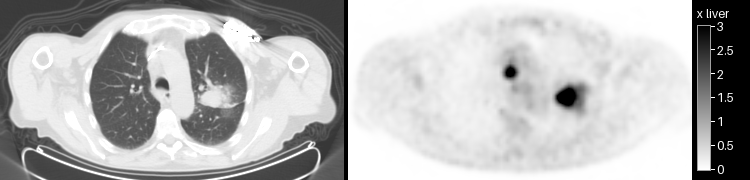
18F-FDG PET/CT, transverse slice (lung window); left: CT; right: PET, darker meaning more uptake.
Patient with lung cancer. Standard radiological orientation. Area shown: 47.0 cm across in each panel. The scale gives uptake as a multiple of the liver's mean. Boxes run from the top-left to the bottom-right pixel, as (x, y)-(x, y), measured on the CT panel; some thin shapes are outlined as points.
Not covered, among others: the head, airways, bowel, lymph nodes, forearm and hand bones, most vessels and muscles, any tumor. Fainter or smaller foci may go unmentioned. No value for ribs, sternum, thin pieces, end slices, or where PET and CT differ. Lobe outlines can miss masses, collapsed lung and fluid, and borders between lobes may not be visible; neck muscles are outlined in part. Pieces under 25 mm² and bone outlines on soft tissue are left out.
Thoracic level.
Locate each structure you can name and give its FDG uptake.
[{"structure": "left lower lobe", "location": "(181, 102)-(238, 145)", "uptake": "mean uptake 0.3 times the liver's"}, {"structure": "right lower lobe", "location": "(100, 103)-(159, 149)", "uptake": "mean uptake 0.2 times the liver's"}, {"structure": "left upper lobe", "location": "(184, 33)-(246, 105)", "uptake": "mean uptake 0.3 times the liver's"}, {"structure": "right upper lobe", "location": "(89, 31)-(158, 125)", "uptake": "mean uptake 0.2 times the liver's"}, {"structure": "aorta", "location": "(164, 51)-(192, 117)", "uptake": "mean uptake 0.7 times the liver's"}, {"structure": "left deep back muscles", "location": "(176, 150)-(194, 162)"}, {"structure": "right deep back muscles", "location": "(145, 150)-(167, 161)", "uptake": "mean uptake 0.6 times the liver's"}, {"structure": "left humerus", "location": "(288, 51)-(307, 72)", "uptake": "mean uptake 0.3 times the liver's"}, {"structure": "right humerus", "location": "(33, 46)-(52, 68)", "uptake": "mean uptake 0.3 times the liver's"}, {"structure": "left scapula", "location": "outline (265, 117) (270, 118) (268, 127) (263, 132) (259, 133) (241, 153) (234, 158) (233, 156) (253, 139)"}, {"structure": "right scapula", "location": "outline (70, 111) (73, 112) (81, 129) (92, 140) (93, 145) (103, 154) (103, 157) (96, 153) (85, 136) (68, 122) (65, 113)"}, {"structure": "sternum", "location": "(144, 15)-(193, 31)"}, {"structure": "vertebrae (parts of three levels)", "location": "(160, 110)-(173, 115) and (157, 116)-(180, 138) and (174, 142)-(180, 146) and (159, 144)-(164, 146) and (157, 145)-(181, 156) and (186, 151)-(194, 155)", "uptake": "mean uptake 0.7 times the liver's"}, {"structure": "right ribs", "location": "(100, 33)-(110, 52) and (86, 69)-(90, 82) and (85, 93)-(89, 105) and (89, 115)-(96, 127) and (100, 139)-(113, 151)"}, {"structure": "left ribs", "location": "(223, 36)-(233, 49) and (245, 66)-(249, 78) and (246, 91)-(250, 103) and (241, 112)-(247, 125) and (229, 134)-(240, 145) and outline (182, 135) (187, 141) (200, 147) (214, 149) (217, 153) (205, 154) (198, 152) (182, 141)"}]
A focus of increased uptake lies in the left lung field, in or next to the left upper lobe, at (207, 84)-(236, 109); peak above 3 times the liver's mean, the top of the scale. There is a focus of increased uptake in the chest, near the midline, next to the aorta (peak above 3 times the liver's mean, the top of the scale), at (155, 61)-(170, 79).